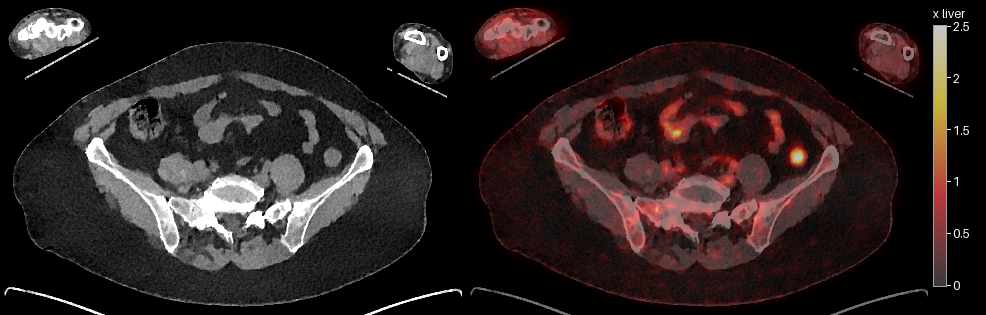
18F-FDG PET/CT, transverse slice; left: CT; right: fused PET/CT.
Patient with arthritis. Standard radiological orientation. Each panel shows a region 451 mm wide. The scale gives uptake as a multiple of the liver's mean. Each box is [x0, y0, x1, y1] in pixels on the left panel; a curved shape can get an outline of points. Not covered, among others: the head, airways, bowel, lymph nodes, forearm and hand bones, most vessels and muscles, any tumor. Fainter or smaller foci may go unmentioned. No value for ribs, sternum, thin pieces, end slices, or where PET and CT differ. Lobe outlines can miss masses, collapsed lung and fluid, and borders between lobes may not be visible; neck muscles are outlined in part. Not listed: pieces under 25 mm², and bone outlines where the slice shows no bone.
Pelvis.
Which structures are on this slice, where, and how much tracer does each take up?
[{"structure": "left iliac artery", "location": "[263, 161, 270, 169]"}, {"structure": "right iliac artery", "location": "[194, 161, 204, 167]"}, {"structure": "left iliac vein", "location": "[254, 173, 270, 186]"}, {"structure": "right iliac vein", "location": "[196, 168, 207, 181]"}, {"structure": "left paraspinal muscles", "location": "[236, 235, 282, 267]", "uptake": "about 0.2 x liver"}, {"structure": "right paraspinal muscles", "location": "[182, 235, 224, 267]", "uptake": "about 0.2 x liver"}, {"structure": "right gluteus maximus", "location": "[150, 241, 156, 246]"}, {"structure": "left gluteus medius", "location": "outline 364,171 369,180 355,203 321,231 308,235 308,228 319,208", "uptake": "about 0.2 x liver"}, {"structure": "right gluteus medius", "location": "outline 90,165 107,171 144,202 155,218 155,232 146,231 123,214 96,183", "uptake": "about 0.2 x liver"}, {"structure": "left psoas muscle", "location": "[268, 156, 302, 194]", "uptake": "about 0.2 x liver"}, {"structure": "left iliacus muscle", "location": "outline 337,173 338,177 316,194 307,198 297,197 314,182"}, {"structure": "right psoas muscle", "location": "[160, 156, 196, 184]", "uptake": "about 0.2 x liver"}, {"structure": "right iliacus muscle", "location": "outline 120,167 149,176 166,192 154,192 140,186", "uptake": "about 0.2 x liver"}, {"structure": "left iliac bone", "location": "outline 364,144 372,150 369,169 354,175 315,208 302,235 301,246 291,252 280,239 287,231 288,216 294,204 316,198 346,175", "uptake": "about 0.4 x liver"}, {"structure": "right iliac bone", "location": "outline 94,136 101,138 110,160 128,178 143,190 162,196 169,205 179,238 173,254 160,238 156,216 142,196 110,170 90,161 85,151", "uptake": "about 0.5 x liver"}, {"structure": "sacrum", "location": "outline 207,191 220,198 255,201 253,209 261,210 262,215 268,207 280,201 289,201 290,209 273,223 265,218 261,227 251,223 244,229 249,212 217,210 213,213 216,223 232,232 233,243 213,226 202,229 190,226 168,203 170,198 202,198", "uptake": "about 0.5 x liver"}, {"structure": "vertebra", "location": "[213, 175, 262, 197]"}]
Further areas of uptake in the abdomen or pelvis: [328, 153, 336, 161]; peak above the display maximum of 2.5 x liver.